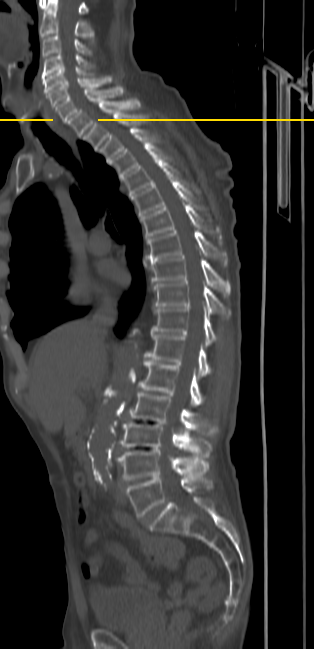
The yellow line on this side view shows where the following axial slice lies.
The slice is at T1.
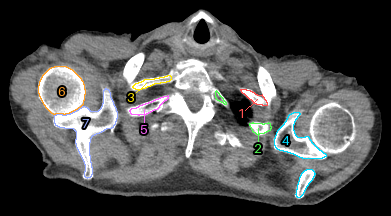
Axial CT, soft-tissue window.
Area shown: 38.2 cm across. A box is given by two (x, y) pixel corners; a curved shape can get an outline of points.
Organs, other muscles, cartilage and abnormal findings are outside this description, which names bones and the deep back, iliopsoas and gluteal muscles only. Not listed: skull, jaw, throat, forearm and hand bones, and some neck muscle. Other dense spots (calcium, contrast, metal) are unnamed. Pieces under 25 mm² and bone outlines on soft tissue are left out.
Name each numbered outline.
1: left rib
2: left rib
3: right rib
4: left scapula
5: right rib
6: right humerus
7: right scapula
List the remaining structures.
Part of C7: (177, 59)-(204, 68)
T1 vertebra: (175, 68)-(212, 91)
Part of T2: outline (176, 95) (183, 99) (192, 114) (202, 108) (206, 97) (216, 110) (196, 130) (187, 156) (189, 130) (184, 118) (177, 112) (158, 111)
Part of T3: (216, 133)-(224, 143)
Left clavicle: (258, 68)-(275, 107)
Right clavicle: (124, 54)-(142, 84)
Left humerus: (309, 102)-(355, 153)
Left deep back muscles: (196, 124)-(220, 161)
Right deep back muscles: (157, 115)-(186, 156)
Left rib: (228, 136)-(239, 145)